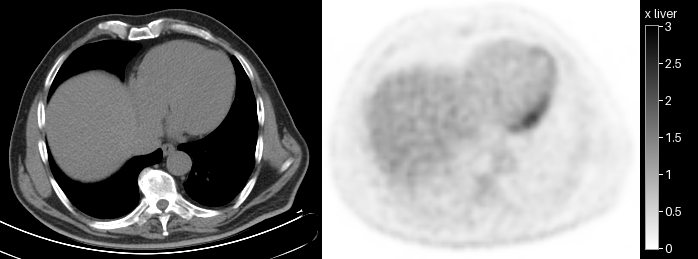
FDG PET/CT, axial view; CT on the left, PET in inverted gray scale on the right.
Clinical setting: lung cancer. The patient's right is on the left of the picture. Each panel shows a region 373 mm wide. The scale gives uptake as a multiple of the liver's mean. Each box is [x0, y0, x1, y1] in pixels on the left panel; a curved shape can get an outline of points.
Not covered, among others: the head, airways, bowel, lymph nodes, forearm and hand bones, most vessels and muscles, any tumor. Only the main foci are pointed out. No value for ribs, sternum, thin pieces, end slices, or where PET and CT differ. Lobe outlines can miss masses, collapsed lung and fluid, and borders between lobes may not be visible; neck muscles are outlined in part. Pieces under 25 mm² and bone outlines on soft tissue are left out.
Level of the lung bases and upper abdomen.
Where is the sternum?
At [128, 26, 154, 40].
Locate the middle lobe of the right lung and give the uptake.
Outline 104,40 140,45 123,66 122,79 111,70 91,66 63,79 49,94 60,67 74,51 83,45; about 0.2 x liver.
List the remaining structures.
Right paraspinal muscles: [130, 219, 160, 235]; about 0.4 x liver
Heart muscle: outline 207,52 220,53 229,61 235,76 235,89 231,104 222,119 208,132 192,135 187,130 208,122 224,100 228,75 223,63 213,57 204,60 174,101 171,113 166,100 186,67; about 0.8 x liver
Left atrium: [168, 118, 184, 135]
Vertebrae (parts of two levels): [138, 171, 190, 223] and [160, 216, 168, 234]
IVC: [131, 125, 159, 153]; about 0.8 x liver
Left scapula: [283, 162, 288, 167]
Right ventricle: [138, 41, 206, 102]; about 0.7 x liver
Aorta: [167, 151, 191, 175]; about 0.7 x liver
Left ribs: [237, 54, 252, 78] and [257, 99, 263, 124] and [255, 138, 262, 161] and [234, 179, 254, 207] and outline 178,195 197,208 217,213 209,216 194,214 177,201
Lower lobe of the right lung: [49, 149, 162, 219]; about 0.5 x liver
Left ventricle: [172, 58, 227, 129]; about 0.9 x liver
Right ribs: [45, 61, 59, 86] and [38, 103, 44, 128] and [39, 142, 47, 162] and [51, 180, 71, 211] and outline 143,199 147,202 146,207 130,224 112,228 94,226 96,222 113,222 125,218 137,209
Upper lobe of the left lung: [219, 57, 257, 128]; about 0.3 x liver
Left paraspinal muscles: [168, 217, 209, 232]; about 0.3 x liver
Right atrium: [130, 81, 163, 130]; about 0.8 x liver
Liver: [46, 72, 137, 180]; mean uptake on this slice 1.0 times the whole liver's mean
Lower lobe of the left lung: [185, 126, 257, 206]; about 0.3 x liver